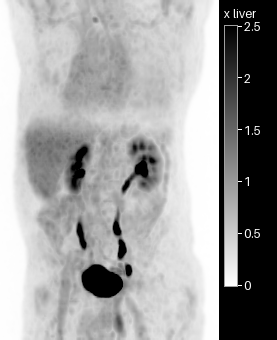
MIP of an FDG PET scan, seen from 25° left of the front (left anterior oblique), shoulders to thighs, in inverted gray scale.
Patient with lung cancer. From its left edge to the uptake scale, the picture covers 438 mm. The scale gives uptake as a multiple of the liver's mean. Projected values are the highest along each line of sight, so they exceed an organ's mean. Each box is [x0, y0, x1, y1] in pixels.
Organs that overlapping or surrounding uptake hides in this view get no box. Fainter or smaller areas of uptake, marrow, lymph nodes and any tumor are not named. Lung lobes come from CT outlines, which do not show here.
[{"structure": "right thyroid lobe", "location": "[78, 2, 92, 23]", "uptake": "projected value about 0.8 x the liver's mean"}, {"structure": "liver", "location": "[22, 117, 109, 205]", "uptake": "projected value about 1.1 x the liver's mean"}, {"structure": "left kidney", "location": "[122, 139, 163, 198]", "uptake": "peak over 2.5 x liver, where the scale ends"}, {"structure": "right kidney", "location": "[61, 142, 95, 203]", "uptake": "peak over 2.5 x liver, where the scale ends"}, {"structure": "urinary bladder", "location": "[79, 264, 125, 298]", "uptake": "peak over 2.5 x liver, where the scale ends"}]
Further areas of uptake project over the abdomen or pelvis at [76, 222, 86, 250], [117, 239, 126, 260], [113, 219, 122, 235] and [124, 264, 132, 275]; brightest of these: peak over 2.5 x liver, where the scale ends.